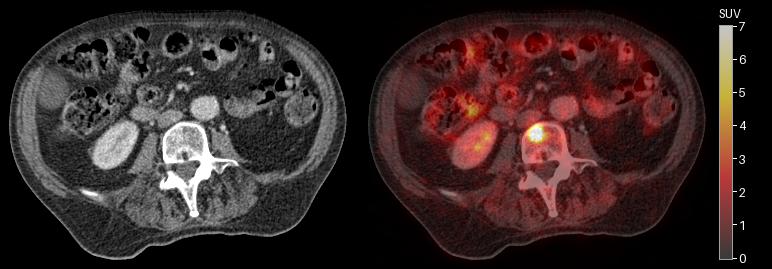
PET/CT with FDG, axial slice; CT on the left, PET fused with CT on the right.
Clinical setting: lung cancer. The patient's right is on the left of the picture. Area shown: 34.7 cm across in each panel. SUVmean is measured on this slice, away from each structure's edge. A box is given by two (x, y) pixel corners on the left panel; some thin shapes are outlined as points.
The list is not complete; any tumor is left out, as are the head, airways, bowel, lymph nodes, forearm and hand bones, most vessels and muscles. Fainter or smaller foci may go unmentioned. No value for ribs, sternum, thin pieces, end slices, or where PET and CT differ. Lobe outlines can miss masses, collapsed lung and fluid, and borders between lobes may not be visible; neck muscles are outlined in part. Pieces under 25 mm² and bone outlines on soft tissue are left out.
Abdominal level.
On this slice:
Right kidney: (92, 121)-(137, 169); SUVmean 2.5
Aorta: (191, 96)-(219, 118); SUVmean 1.8
Inferior vena cava: (158, 110)-(182, 126); SUVmean 1.6
Left deep back muscles: (201, 173)-(254, 223); SUVmean 1.0
Right deep back muscles: (126, 186)-(185, 229); SUVmean 1.0
Left psoas: (212, 132)-(234, 155); SUVmean 0.9
Right psoas: (132, 135)-(156, 169); SUVmean 0.7
Right ilium: (84, 192)-(96, 195)
Vertebra: outline (178, 122) (199, 124) (207, 138) (208, 152) (214, 158) (233, 159) (237, 164) (225, 166) (220, 172) (211, 169) (208, 177) (200, 179) (194, 193) (197, 215) (191, 215) (188, 201) (177, 186) (164, 186) (169, 172) (188, 181) (201, 165) (197, 158) (164, 161) (164, 135); SUVmean 1.8 away from the focus
A focus of increased uptake lies in the spine, at (168, 124)-(185, 141); peak above SUV 7, the top of the scale.